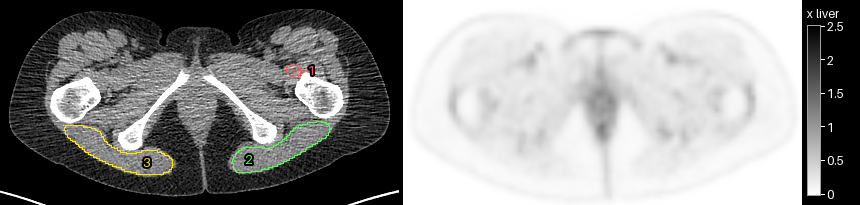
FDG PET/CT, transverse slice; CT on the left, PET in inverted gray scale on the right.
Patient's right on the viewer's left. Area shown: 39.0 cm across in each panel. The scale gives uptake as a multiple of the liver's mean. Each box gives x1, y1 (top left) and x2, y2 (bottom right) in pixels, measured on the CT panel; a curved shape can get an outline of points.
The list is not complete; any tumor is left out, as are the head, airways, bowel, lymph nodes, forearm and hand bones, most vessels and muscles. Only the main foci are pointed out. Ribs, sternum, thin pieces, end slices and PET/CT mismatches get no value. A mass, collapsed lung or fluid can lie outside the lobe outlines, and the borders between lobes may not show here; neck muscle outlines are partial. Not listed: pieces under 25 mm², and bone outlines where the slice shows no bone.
Pelvic level.
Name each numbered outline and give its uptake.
1: left iliopsoas muscle
2: left gluteus maximus, about 0.2 x liver
3: right gluteus maximus, about 0.2 x liver
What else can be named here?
Right iliopsoas muscle: x1=96 y1=73 x2=106 y2=83
Left ischiopubic ramus and ischium: outline 209,70 245,107 275,125 274,140 259,143 253,138 252,127 238,108 202,77 202,71; about 0.5 x liver
Right ischiopubic ramus and ischium: outline 181,70 188,71 188,78 152,111 141,131 140,146 124,149 118,140 119,133 149,112; about 0.4 x liver
Left femur: x1=295 y1=72 x2=343 y2=118; about 0.3 x liver
Right femur: x1=50 y1=77 x2=100 y2=123; about 0.2 x liver